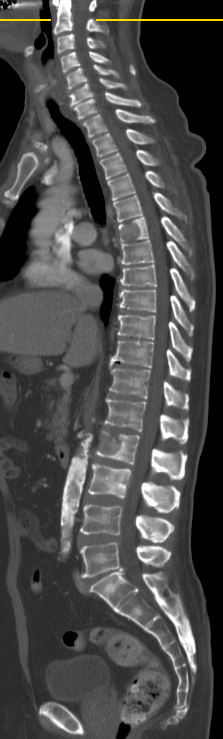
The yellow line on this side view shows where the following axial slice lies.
The slice is at C2.
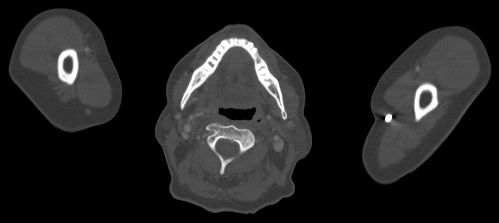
Transverse CT slice, bone window.
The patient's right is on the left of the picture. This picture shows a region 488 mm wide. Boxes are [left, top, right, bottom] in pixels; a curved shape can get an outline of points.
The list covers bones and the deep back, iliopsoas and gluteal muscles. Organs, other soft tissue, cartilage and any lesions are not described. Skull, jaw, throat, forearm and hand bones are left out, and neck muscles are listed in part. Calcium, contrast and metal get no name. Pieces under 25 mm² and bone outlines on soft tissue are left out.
| Structure | Location |
|---|---|
| C2 vertebra | [205, 124, 253, 174] |
| left humerus | [413, 81, 438, 121] |
| right humerus | [57, 47, 78, 85] |